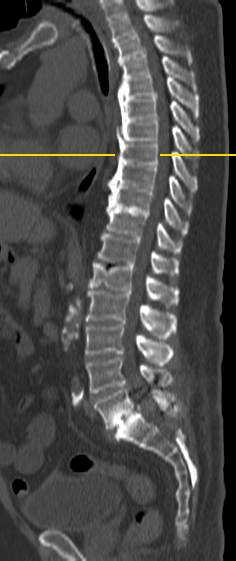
Sagittal CT along the spine; the yellow line, broken over the vertebra, marks the level of the next picture.
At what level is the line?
Level: T8.
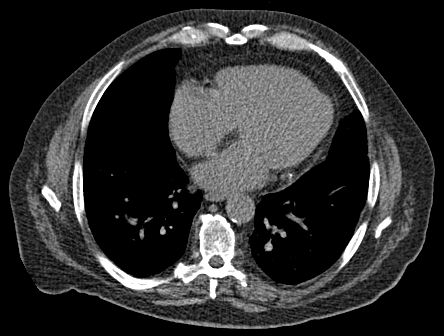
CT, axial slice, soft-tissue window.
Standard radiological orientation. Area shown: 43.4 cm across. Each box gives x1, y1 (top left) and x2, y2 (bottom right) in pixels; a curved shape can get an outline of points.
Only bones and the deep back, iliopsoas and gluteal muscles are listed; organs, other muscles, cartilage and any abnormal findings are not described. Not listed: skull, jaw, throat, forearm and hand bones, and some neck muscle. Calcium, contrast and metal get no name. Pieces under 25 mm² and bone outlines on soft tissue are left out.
[{"structure": "part of T7", "location": "x1=211 y1=279 x2=216 y2=297"}, {"structure": "T8 vertebra", "location": "x1=182 y1=216 x2=245 y2=284"}, {"structure": "left 6th rib", "location": "outline 341,65 361,94 367,108 367,121 363,118 362,111 343,81 342,71 339,70"}, {"structure": "left 7th rib", "location": "x1=368 y1=164 x2=378 y2=207"}, {"structure": "left 8th rib", "location": "outline 362,225 364,225 364,234 358,246 339,269 349,242"}, {"structure": "right 6th rib", "location": "outline 120,64 119,70 100,96 90,120 81,132 81,122 92,94 100,82"}, {"structure": "right 7th rib", "location": "x1=74 y1=165 x2=84 y2=223"}, {"structure": "right 8th rib", "location": "outline 101,258 134,279 158,281 169,278 150,287 126,286 106,269 and x1=173 y1=264 x2=186 y2=277 and x1=193 y1=251 x2=198 y2=259"}, {"structure": "sternum", "location": "x1=228 y1=33 x2=244 y2=44"}, {"structure": "left scapula", "location": "x1=376 y1=218 x2=390 y2=235"}, {"structure": "right scapula", "location": "x1=42 y1=187 x2=59 y2=209"}, {"structure": "left deep back muscles", "location": "x1=218 y1=279 x2=265 y2=300"}, {"structure": "right deep back muscles", "location": "x1=165 y1=276 x2=208 y2=297"}]